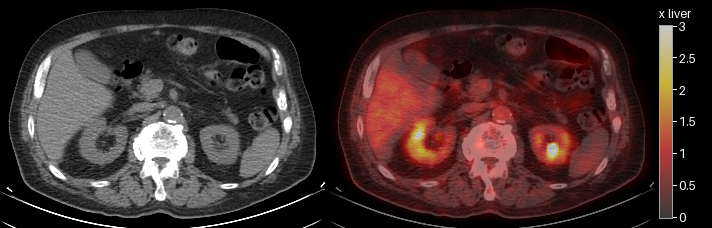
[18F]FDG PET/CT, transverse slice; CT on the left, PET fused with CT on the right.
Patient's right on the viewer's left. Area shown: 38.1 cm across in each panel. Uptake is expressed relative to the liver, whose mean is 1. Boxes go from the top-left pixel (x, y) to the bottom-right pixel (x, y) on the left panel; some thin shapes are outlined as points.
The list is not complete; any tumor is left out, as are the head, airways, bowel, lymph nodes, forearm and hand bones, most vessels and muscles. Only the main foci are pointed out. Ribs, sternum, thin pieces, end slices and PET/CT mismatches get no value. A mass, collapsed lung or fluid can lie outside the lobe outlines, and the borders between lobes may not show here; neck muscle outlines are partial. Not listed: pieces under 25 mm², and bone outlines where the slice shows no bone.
Abdominal level.
[{"structure": "gallbladder", "location": "(76, 51) to (107, 80)", "uptake": "mean uptake 0.4 times the liver's"}, {"structure": "left kidney", "location": "(200, 125) to (240, 164)", "uptake": "mean uptake 1.4 times the liver's"}, {"structure": "right kidney", "location": "(79, 117) to (127, 164)", "uptake": "mean uptake 1.7 times the liver's"}, {"structure": "liver", "location": "(36, 51) to (112, 161)", "uptake": "mean uptake on this slice 1.0 times the whole liver's mean"}, {"structure": "pancreas", "location": "(138, 70) to (155, 100) and (223, 108) to (237, 123)"}, {"structure": "spleen", "location": "(240, 129) to (278, 176)", "uptake": "mean uptake 0.5 times the liver's"}, {"structure": "aorta", "location": "(163, 106) to (181, 120)", "uptake": "mean uptake 1.0 times the liver's"}, {"structure": "inferior vena cava", "location": "(133, 102) to (151, 111)"}, {"structure": "portal and splenic vein", "location": "(145, 79) to (163, 93)"}, {"structure": "left deep back muscles", "location": "(168, 175) to (218, 205)", "uptake": "mean uptake 0.4 times the liver's"}, {"structure": "right deep back muscles", "location": "(98, 176) to (152, 204)", "uptake": "mean uptake 0.5 times the liver's"}, {"structure": "left psoas", "location": "(187, 145) to (192, 161)"}, {"structure": "right psoas", "location": "(128, 152) to (134, 162)"}, {"structure": "vertebrae (parts of two levels)", "location": "(138, 122) to (185, 177) and (147, 166) to (171, 199)"}, {"structure": "right ribs", "location": "(28, 117) to (32, 137) and (50, 166) to (64, 179) and (92, 181) to (108, 186)"}, {"structure": "left ribs", "location": "(285, 118) to (291, 130) and (266, 159) to (277, 174) and (220, 184) to (237, 188)"}]
On PET there is increased uptake at (218, 143) to (229, 158), in or next to the left kidney (peak over 3 x liver, where the scale ends). Increased uptake in or close to the right kidney lies at (83, 125) to (94, 142) and (89, 147) to (94, 153); highest among them: peak over 3 x liver, where the scale ends.